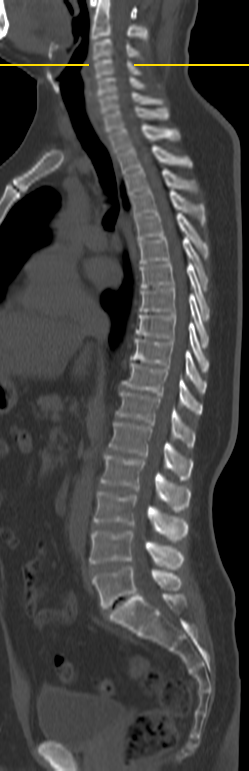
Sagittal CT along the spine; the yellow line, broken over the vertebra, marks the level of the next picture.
The line crosses the C4 vertebral body.
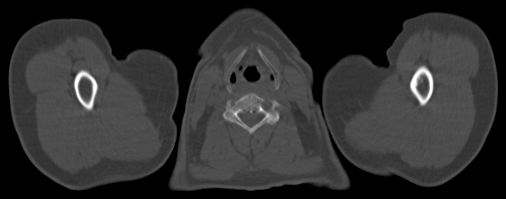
Axial CT, bone window.
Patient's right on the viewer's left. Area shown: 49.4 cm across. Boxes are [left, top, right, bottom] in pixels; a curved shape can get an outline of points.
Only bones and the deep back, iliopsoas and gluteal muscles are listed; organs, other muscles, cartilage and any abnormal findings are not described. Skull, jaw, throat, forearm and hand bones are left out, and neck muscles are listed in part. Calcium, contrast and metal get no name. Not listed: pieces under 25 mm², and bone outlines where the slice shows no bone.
| Structure | Location |
|---|---|
| C4 vertebra | [223, 93, 279, 132] |
| left humerus | [410, 65, 433, 106] |
| right humerus | [74, 69, 97, 111] |